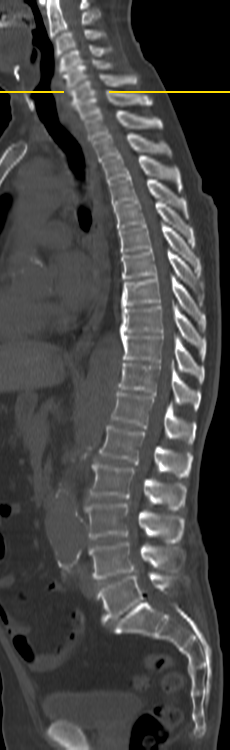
Sagittal CT along the spine; the yellow line, broken over the vertebra, marks the level of the next picture.
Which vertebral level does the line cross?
The line crosses the C6 vertebral body.
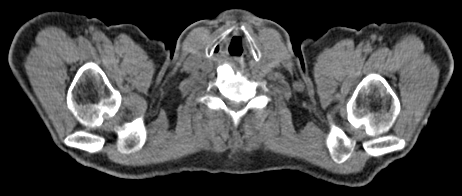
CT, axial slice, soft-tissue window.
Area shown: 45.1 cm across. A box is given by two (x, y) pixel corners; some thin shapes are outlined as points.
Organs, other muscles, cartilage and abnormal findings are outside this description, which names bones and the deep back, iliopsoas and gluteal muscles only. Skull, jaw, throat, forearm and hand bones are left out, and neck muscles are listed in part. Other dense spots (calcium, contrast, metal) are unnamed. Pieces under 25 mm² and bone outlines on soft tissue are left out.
Anatomy:
- C6 vertebra: (216, 66)-(267, 100)
- Part of C7: (229, 97)-(268, 122) and (199, 97)-(225, 108)
- Left clavicle: (325, 125)-(352, 159)
- Right clavicle: (117, 117)-(147, 150)
- Left humerus: (346, 74)-(399, 137)
- Right humerus: (67, 63)-(120, 130)
- Left scapula: (364, 135)-(404, 156)
- Right scapula: (64, 130)-(103, 153)
- Left deep back muscles (part): (244, 113)-(274, 144)
- Right deep back muscles (part): (192, 113)-(227, 144)